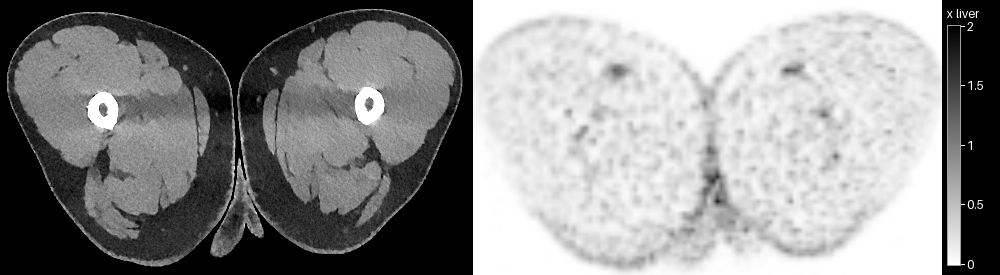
[18F]FDG PET/CT, axial slice; CT on the left, PET in inverted gray scale on the right.
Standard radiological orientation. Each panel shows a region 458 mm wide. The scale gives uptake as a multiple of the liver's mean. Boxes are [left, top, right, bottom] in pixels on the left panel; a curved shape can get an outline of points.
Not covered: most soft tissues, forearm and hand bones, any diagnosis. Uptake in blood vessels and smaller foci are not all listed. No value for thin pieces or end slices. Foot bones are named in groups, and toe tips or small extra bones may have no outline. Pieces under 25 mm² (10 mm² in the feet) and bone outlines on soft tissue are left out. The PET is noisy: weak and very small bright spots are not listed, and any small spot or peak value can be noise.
Thigh level.
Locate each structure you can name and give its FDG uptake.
| Structure | Location | Uptake |
|---|---|---|
| left femur | [355, 84, 384, 123] | about 0.2 x liver |
| right femur | [87, 90, 117, 128] | about 0.2 x liver |
Focal uptake between the thighs, at [228, 168, 256, 207]: up to 1.8 x liver.